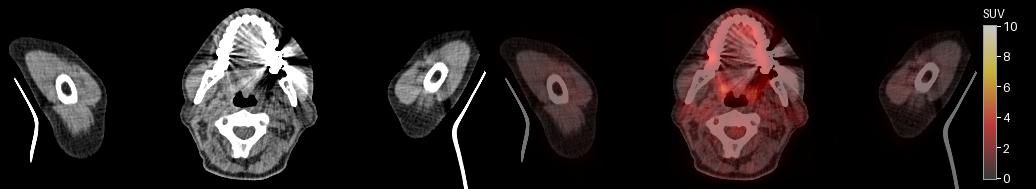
FDG PET/CT, axial view; left: CT; right: fused PET/CT.
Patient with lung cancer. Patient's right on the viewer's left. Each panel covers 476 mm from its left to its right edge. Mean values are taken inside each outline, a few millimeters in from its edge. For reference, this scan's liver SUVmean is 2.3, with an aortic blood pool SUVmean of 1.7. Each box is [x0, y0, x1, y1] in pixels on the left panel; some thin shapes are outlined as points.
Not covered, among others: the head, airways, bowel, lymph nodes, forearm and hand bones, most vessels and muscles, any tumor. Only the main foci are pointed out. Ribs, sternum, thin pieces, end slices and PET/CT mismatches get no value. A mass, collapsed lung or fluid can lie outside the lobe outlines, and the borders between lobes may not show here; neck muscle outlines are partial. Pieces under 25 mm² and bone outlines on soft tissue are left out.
Level of the upper cervical spine.
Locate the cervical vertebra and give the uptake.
At [216, 110, 267, 157]; SUVmean about 1.6.
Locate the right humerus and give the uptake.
At [56, 74, 77, 104]; SUVmean about 0.7.
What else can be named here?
Left humerus: [424, 62, 447, 92]; SUVmean about 0.7
A focus of increased uptake lies at the level of the upper neck, right of the midline, in front of the spine, at [228, 80, 241, 96]; peak SUV 4.5 in this picture. A focus of increased uptake lies at the level of the upper neck, left of the midline, in front of the spine, at [255, 87, 268, 100]; peak SUV 4.5 in this picture. There is a focus of increased uptake at the level of the upper neck, over 4 cm in front of the spine (peak SUV 3.5 in this picture), at [252, 25, 265, 36].